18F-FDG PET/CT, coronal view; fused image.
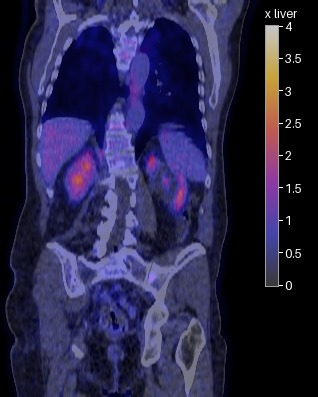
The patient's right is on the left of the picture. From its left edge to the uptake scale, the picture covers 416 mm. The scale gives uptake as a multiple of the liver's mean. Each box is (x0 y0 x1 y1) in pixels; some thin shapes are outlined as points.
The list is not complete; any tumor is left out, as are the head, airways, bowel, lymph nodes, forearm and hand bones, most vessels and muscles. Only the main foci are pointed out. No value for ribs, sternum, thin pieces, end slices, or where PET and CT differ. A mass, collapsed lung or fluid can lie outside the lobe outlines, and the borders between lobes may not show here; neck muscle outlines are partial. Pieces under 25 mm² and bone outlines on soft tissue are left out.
The plane lies in the back part of the trunk.
On this slice:
- Left kidney: (146 159 186 208); mean uptake 1.0 times the liver's
- Right kidney: (65 153 95 199); mean uptake 1.7 times the liver's
- Liver: (42 119 89 183); here 1.1 times the whole liver's mean
- Left lower lobe: (135 28 206 158); mean uptake 0.4 times the liver's
- Right lower lobe: (42 41 116 146); mean uptake 0.4 times the liver's
- Left upper lobe: outline 157,19 173,22 182,31 185,31 186,37 189,38 189,43 192,44 192,49 195,53 197,77 184,65 181,56 177,55 171,34 166,33 165,30 157,30 154,27; mean uptake 0.4 times the liver's
- Right upper lobe: (81 28 112 49); mean uptake 0.5 times the liver's
- Spleen: (159 131 205 180); mean uptake 0.9 times the liver's
- Aorta: (126 53 148 130); mean uptake 0.8 times the liver's
- Left deep back muscles: (137 0 153 18); mean uptake 0.4 times the liver's
- Right deep back muscles: (112 0 129 21) and (87 200 99 224); mean uptake 0.4 times the liver's
- Right gluteus maximus: (33 284 70 396); mean uptake 0.4 times the liver's
- Left gluteus medius: (175 256 208 315); mean uptake 0.3 times the liver's
- Right gluteus medius: (35 250 63 299); mean uptake 0.3 times the liver's
- Left gluteus minimus: (170 300 180 315)
- Left psoas: (138 178 154 233); mean uptake 0.3 times the liver's
- Left iliacus: (157 253 175 265)
- Left ilium and ischium: outline 191,244 200,244 205,252 202,252 201,255 196,255 195,258 191,258 190,262 175,271 167,281 165,296 163,297 163,302 167,309 167,318 159,328 159,333 161,334 159,355 151,365 142,365 141,356 145,346 145,319 149,309 156,302 152,291 146,290 145,287 151,266 153,263 155,266 173,266 179,253 185,250 186,247 190,247; mean uptake 0.4 times the liver's
- Right ilium: outline 46,244 58,244 59,247 63,247 67,253 72,253 74,256 74,274 82,291 78,296 69,296 65,290 59,256 52,249 49,249; mean uptake 0.6 times the liver's
- Right ischium: (73 344 82 358)
- Sacrum: (75 256 126 290) and (129 256 139 287); mean uptake 0.6 times the liver's
- Left femur: (176 319 204 393); mean uptake 0.1 times the liver's
- Left humerus: (212 0 225 8)
- Left scapula: outline 188,0 210,0 216,9 213,27 217,41 219,87 214,108 209,105 209,97 213,87 213,72 207,34 196,13 191,12; mean uptake 0.4 times the liver's
- Right scapula: outline 53,0 60,0 62,12 66,16 74,16 74,21 67,21 58,31 50,62 47,63 47,68 45,69 44,80 42,81 43,90 42,93 39,93 40,81 59,27 59,19 56,15; mean uptake 0.4 times the liver's
- Vertebrae (parts of 15 levels): (133 0 137 5) and (130 13 137 21) and (119 22 147 30) and (116 28 137 55) and (115 50 132 68) and (121 69 124 71) and (111 113 122 118) and (106 119 126 133) and (105 134 132 152) and (107 153 137 171) and (118 172 137 187) and (101 175 114 187) and (105 191 116 218) and (131 194 134 205) and (101 206 106 215) and (127 213 137 224) and (103 216 115 230) and (97 222 109 246) and (125 231 135 243) and (88 247 104 255) and (97 250 137 268); mean uptake 0.8 times the liver's
- Right ribs: outline 92,16 105,16 105,18 104,21 92,21 91,24 87,24 86,27 82,27 81,30 78,30 80,25 82,25 83,22 87,22 88,19 92,18 and (111 28 117 37) and (64 38 71 49) and (56 56 60 65) and (51 72 57 80) and (46 88 51 96) and (42 103 45 115) and (37 125 41 137) and (37 153 39 165) and (47 191 52 196)
- Left ribs: (148 22 153 27) and (191 38 197 49) and (138 38 141 43) and (196 56 200 65) and (198 72 203 80) and (198 88 203 96) and (199 100 203 112) and (201 119 206 130) and (207 144 211 155) and (206 175 209 187)
On PET there is increased uptake at (150 156 152 162) and (178 191 181 202), in or next to the left kidney (highest among them: peak uptake 2.2 times the liver's mean). On PET there is increased uptake at (74 175 81 183) and (83 163 88 171), in or next to the right kidney (brightest of these: peak uptake 2.5 times the liver's mean).